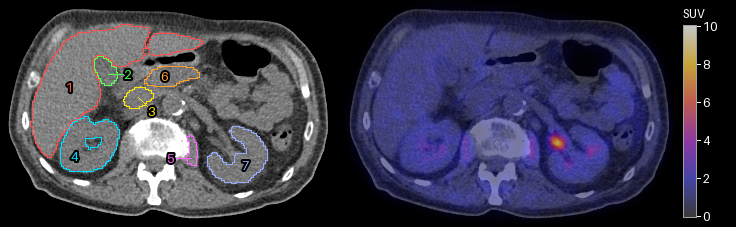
FDG PET/CT, axial slice; CT on the left, PET fused with CT on the right.
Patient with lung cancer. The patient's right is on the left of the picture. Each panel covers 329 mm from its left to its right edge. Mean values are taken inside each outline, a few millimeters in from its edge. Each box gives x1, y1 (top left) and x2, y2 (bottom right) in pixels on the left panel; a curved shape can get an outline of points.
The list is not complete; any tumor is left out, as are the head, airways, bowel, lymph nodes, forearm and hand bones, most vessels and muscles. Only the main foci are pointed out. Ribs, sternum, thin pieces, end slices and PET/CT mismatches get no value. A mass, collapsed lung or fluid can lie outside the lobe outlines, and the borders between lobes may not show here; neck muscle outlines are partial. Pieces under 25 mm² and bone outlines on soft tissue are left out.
Abdomen.
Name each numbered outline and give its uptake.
1: liver, SUVmean about 1.3
2: gallbladder, SUVmean about 1.3, similar to the liver
3: inferior vena cava, SUVmean about 1.2, similar to the liver
4: right kidney, SUVmean about 2.0, above the liver
5: left psoas
6: pancreas, SUVmean about 1.3, similar to the liver
7: left kidney, SUVmean about 2.0, above the liver
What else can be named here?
Stomach: x1=157 y1=50 x2=199 y2=66; SUVmean about 0.7, below the liver
Aorta: x1=161 y1=92 x2=183 y2=114; SUVmean about 1.2, similar to the liver
Left deep back muscles: x1=161 y1=175 x2=222 y2=206; SUVmean about 1.2
Right deep back muscles: x1=92 y1=176 x2=146 y2=203; SUVmean about 1.3
Right psoas: x1=120 y1=136 x2=130 y2=163
Vertebrae (parts of two levels): x1=133 y1=118 x2=187 y2=157 and x1=164 y1=162 x2=176 y2=178 and x1=137 y1=164 x2=143 y2=174 and outline 144,170 154,178 163,170 166,172 168,178 161,178 156,184 156,195 159,198 159,203 149,203 147,200 151,194 151,184 146,178 140,178; SUVmean about 1.0
Right ribs: x1=29 y1=72 x2=39 y2=86 and x1=23 y1=112 x2=28 y2=128 and x1=40 y1=158 x2=53 y2=172 and x1=73 y1=179 x2=88 y2=185
Left ribs: x1=301 y1=86 x2=308 y2=96 and x1=304 y1=121 x2=313 y2=138 and x1=282 y1=167 x2=293 y2=180 and x1=232 y1=190 x2=250 y2=197
On PET there is increased uptake at x1=209 y1=135 x2=223 y2=149, in or next to the left kidney (peak SUV 9.0 in this picture).